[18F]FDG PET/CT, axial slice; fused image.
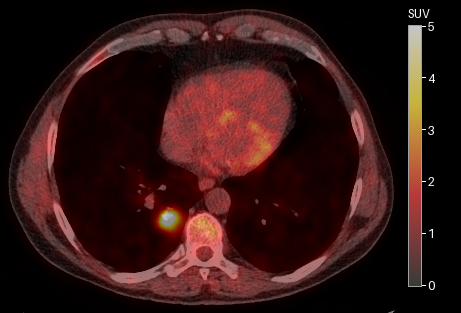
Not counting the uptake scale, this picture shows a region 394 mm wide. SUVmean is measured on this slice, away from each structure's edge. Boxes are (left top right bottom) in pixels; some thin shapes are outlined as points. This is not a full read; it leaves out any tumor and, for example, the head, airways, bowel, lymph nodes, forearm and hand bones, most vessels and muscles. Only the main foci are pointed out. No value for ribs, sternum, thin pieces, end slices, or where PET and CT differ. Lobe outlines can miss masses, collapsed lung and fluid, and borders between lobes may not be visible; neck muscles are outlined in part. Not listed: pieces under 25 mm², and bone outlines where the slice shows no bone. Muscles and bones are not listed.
Chest.
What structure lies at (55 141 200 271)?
Right lower lobe, SUVmean 0.4.
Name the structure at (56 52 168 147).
Right middle lobe, SUVmean 0.2.
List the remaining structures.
Myocardium: outline 267,72 279,75 288,84 292,95 291,120 275,153 257,167 243,168 238,163 263,151 280,127 286,110 286,97 280,84 275,80 261,82 251,92 242,110 217,129 211,142 207,128 247,84; SUVmean 1.8
Left atrium: (201 143 235 170); SUVmean 1.5
Aorta: (206 188 231 213); SUVmean 1.0
Left ventricle: (212 81 285 162); SUVmean 1.5
Right ventricle: (183 66 266 128); SUVmean 1.4
Left upper lobe: (276 60 351 151); SUVmean 0.2
Left lower lobe: (224 128 357 271); SUVmean 0.4
Right atrium: (161 95 205 162); SUVmean 1.2
Focal uptake in the right lung field, in or next to the right lower lobe, at (158 210 180 229): peak above SUV 5, the top of the scale.